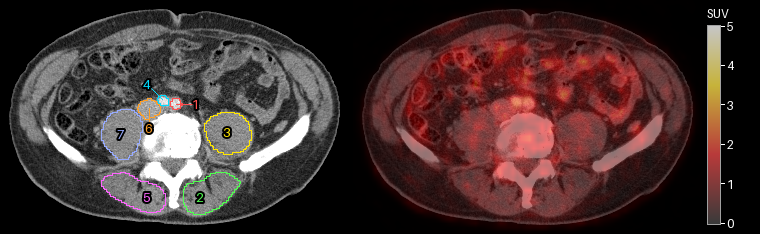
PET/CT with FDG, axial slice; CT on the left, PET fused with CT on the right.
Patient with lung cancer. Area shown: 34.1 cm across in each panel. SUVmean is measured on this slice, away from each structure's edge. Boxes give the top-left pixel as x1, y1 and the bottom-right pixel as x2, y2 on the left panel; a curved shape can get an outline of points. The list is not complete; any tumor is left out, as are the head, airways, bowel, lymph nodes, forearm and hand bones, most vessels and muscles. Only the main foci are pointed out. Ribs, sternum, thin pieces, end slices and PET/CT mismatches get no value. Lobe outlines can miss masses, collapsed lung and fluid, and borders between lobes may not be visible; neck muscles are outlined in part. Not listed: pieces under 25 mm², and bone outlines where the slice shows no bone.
Level of the iliac crests.
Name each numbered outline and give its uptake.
1: left common iliac artery
2: left deep back muscles, SUVmean 0.7
3: left psoas, SUVmean 1.0
4: right common iliac artery
5: right deep back muscles, SUVmean 0.8
6: inferior vena cava, SUVmean 1.5
7: right psoas, SUVmean 1.0
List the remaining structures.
Left ilium: outline 307,113 308,129 297,145 274,155 252,171 241,171 243,161 280,140; SUVmean 0.9
Right ilium: outline 44,126 49,127 64,143 77,150 85,158 85,162 73,162 56,148 44,131
Vertebrae (parts of two levels): x1=146 y1=113 x2=200 y2=155 and x1=187 y1=160 x2=203 y2=175 and x1=140 y1=163 x2=159 y2=177 and outline 187,164 194,167 196,174 183,178 177,189 177,206 173,208 169,203 169,187 150,173 160,167 174,178; SUVmean 1.4